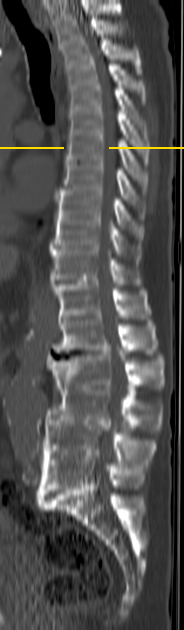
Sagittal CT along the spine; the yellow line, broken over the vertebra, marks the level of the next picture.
The line runs through the body of T7.
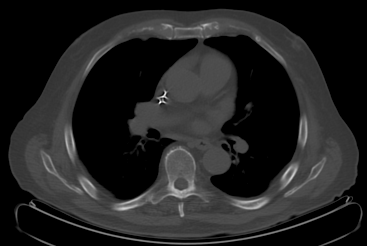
Transverse CT slice, bone window.
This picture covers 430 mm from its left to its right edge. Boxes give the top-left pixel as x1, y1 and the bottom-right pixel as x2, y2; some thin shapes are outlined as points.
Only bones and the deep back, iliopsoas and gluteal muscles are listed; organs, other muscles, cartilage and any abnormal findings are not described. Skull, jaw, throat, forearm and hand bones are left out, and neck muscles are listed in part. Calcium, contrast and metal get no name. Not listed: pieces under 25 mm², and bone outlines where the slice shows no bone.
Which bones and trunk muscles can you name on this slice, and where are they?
Anatomy:
Part of T6: x1=178 y1=202 x2=183 y2=216
T7 vertebra: x1=151 y1=147 x2=210 y2=203
Left 4th rib: x1=256 y1=37 x2=285 y2=65
Left 5th rib: x1=298 y1=117 x2=307 y2=147
Left 6th rib: x1=280 y1=164 x2=297 y2=188
Left 7th rib: x1=229 y1=197 x2=268 y2=209
Right 4th rib: x1=83 y1=43 x2=113 y2=75
Right 5th rib: x1=65 y1=128 x2=75 y2=161
Right 6th rib: x1=79 y1=177 x2=96 y2=198
Right 7th rib: outline 153,188 154,193 149,201 123,210 114,208 115,205 135,199
Sternum: x1=173 y1=25 x2=204 y2=37
Left scapula: outline 323,158 325,158 324,164 319,173 286,196 285,194 288,191 307,179 312,168
Right scapula: outline 41,151 49,156 58,174 68,184 79,188 83,192 79,193 71,189 57,176 49,172 43,163
Left deep back muscles: x1=185 y1=198 x2=215 y2=215
Right deep back muscles: x1=147 y1=198 x2=176 y2=216